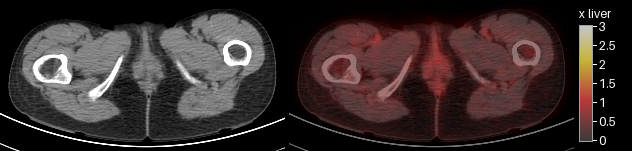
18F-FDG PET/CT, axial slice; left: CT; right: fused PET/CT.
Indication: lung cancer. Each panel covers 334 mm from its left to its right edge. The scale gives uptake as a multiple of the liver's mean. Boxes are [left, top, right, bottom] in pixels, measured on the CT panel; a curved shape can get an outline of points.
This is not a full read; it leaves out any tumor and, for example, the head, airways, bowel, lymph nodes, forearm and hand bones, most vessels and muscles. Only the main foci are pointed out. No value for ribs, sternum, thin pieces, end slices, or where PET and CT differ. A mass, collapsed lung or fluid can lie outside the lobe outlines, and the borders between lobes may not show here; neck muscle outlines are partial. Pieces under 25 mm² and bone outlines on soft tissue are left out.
The slice passes through the pelvis.
Outlined structures:
Left gluteus maximus: [180, 80, 236, 117]; about 0.3 x liver
Right gluteus maximus: [45, 89, 116, 120]; about 0.3 x liver
Left ischiopubic ramus and ischium: [179, 65, 195, 82]
Right ischiopubic ramus and ischium: outline 120,57 122,59 109,85 99,96 93,100 91,99 89,92 109,77
Left femur: [223, 40, 251, 65]; about 0.4 x liver
Right femur: [33, 54, 70, 83]; about 0.4 x liver